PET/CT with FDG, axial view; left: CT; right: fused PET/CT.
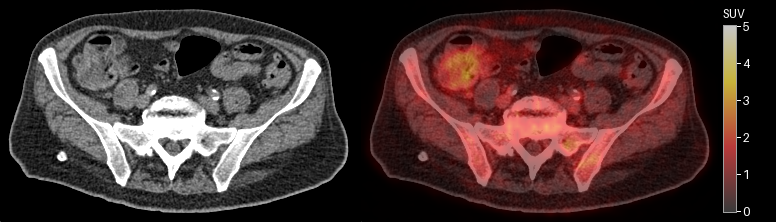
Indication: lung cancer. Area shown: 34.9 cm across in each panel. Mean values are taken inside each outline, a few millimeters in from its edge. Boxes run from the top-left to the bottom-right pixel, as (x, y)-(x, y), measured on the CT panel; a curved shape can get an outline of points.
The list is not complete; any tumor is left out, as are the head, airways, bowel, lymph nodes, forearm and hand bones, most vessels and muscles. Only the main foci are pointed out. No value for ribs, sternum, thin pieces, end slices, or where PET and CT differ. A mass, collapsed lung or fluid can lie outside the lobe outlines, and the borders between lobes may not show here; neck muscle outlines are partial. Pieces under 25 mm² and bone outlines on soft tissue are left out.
Pelvic level.
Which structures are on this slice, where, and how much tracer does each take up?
Left iliac artery: (209, 89)-(220, 99). Right iliac artery: (146, 84)-(155, 96). The left iliac vein is at (198, 97)-(220, 113). The right iliac vein is at (135, 95)-(149, 108). The left deep back muscles are at (176, 163)-(211, 193), SUVmean about 0.6. Right deep back muscles, (132, 161)-(165, 191), SUVmean about 0.5. Left gluteus maximus: (238, 169)-(269, 183). Right gluteus maximus: (93, 169)-(104, 177). Left gluteus medius (246, 89)-(323, 163): SUVmean about 0.9. The right gluteus medius is at outline (38, 83) (48, 87) (91, 130) (103, 147) (103, 157) (92, 156) (50, 128) (44, 109) (36, 100), SUVmean about 0.9. The left iliopsoas is at (222, 81)-(297, 125), SUVmean about 0.8. Right iliacus outline (64, 78) (79, 94) (111, 110) (114, 119) (101, 119) (82, 108) (67, 91): SUVmean about 1.0. The right psoas is at (113, 80)-(138, 106), SUVmean about 0.8. The left ilium is at outline (309, 58) (315, 60) (320, 71) (308, 96) (298, 105) (278, 114) (261, 130) (241, 157) (225, 190) (218, 191) (213, 171) (238, 130) (260, 126) (293, 99), SUVmean about 1.7. Right ilium outline (47, 47) (54, 49) (66, 93) (90, 117) (111, 124) (129, 167) (125, 185) (116, 182) (96, 130) (53, 89) (38, 59): SUVmean about 1.6. The sacrum is at (113, 114)-(235, 176), SUVmean about 1.8. Vertebra: (155, 100)-(188, 109).